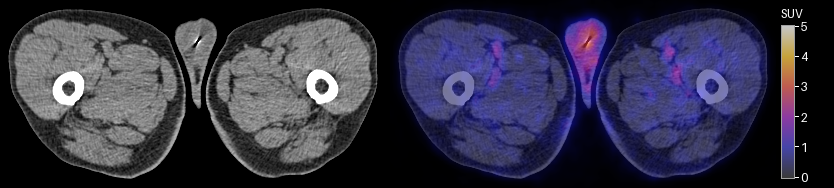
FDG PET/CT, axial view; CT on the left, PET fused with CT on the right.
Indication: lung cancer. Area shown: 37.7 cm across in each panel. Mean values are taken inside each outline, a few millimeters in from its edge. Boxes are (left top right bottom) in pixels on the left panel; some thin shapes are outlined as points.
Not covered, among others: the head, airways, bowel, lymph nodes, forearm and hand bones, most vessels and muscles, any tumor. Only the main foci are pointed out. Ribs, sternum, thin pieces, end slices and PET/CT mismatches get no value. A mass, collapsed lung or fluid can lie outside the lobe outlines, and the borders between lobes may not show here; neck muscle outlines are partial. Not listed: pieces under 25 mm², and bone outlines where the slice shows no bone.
Upper thighs.
Outlined structures:
- Left gluteus maximus: (293 120 327 156); SUVmean 0.4
- Right gluteus maximus: (66 124 124 160); SUVmean 0.5
- Left femur: (306 69 337 103); SUVmean 0.7
- Right femur: (52 71 83 105); SUVmean 0.6